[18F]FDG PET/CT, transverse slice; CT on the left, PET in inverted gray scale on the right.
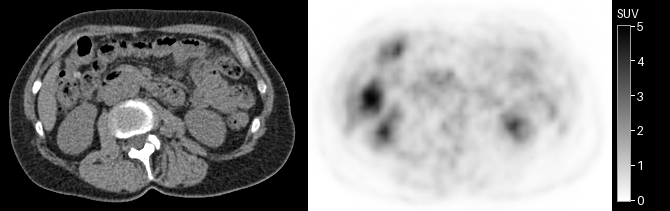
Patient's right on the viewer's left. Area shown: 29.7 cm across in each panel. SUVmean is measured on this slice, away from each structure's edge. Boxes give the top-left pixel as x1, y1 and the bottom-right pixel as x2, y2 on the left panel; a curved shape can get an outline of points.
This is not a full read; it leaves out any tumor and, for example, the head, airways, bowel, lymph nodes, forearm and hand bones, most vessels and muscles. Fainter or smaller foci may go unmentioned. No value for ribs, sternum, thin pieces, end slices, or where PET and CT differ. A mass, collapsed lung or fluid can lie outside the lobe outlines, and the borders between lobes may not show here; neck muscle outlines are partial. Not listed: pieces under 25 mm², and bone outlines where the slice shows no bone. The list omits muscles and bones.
The slice passes through the abdomen.
Anatomy and uptake:
- Left kidney: x1=185 y1=109 x2=224 y2=145; SUVmean 2.4
- Right kidney: x1=58 y1=105 x2=95 y2=153; SUVmean 2.4
- Liver: x1=38 y1=62 x2=58 y2=130; SUVmean 1.8
- Aorta: x1=121 y1=80 x2=138 y2=96; SUVmean 1.7
- Inferior vena cava: x1=102 y1=86 x2=121 y2=104
There is increased uptake at x1=56 y1=89 x2=70 y2=106 (peak SUV 4.9 in this picture).